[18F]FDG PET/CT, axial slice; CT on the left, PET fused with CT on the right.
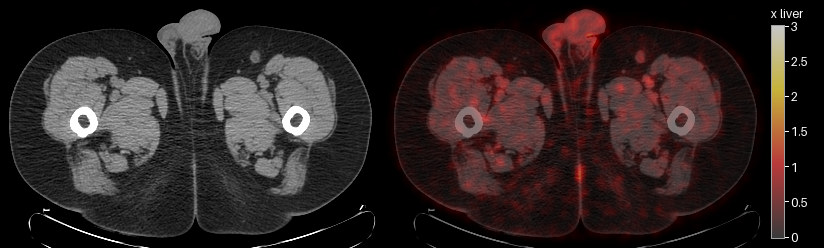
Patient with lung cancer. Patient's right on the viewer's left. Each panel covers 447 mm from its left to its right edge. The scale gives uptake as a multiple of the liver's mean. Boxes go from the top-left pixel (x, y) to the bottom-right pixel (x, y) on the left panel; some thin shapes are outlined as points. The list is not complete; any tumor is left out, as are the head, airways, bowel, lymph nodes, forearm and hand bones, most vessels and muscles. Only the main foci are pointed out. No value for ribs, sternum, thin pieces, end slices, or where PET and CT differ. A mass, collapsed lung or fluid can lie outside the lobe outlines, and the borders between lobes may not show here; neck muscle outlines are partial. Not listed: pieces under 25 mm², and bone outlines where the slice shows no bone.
Upper thighs.
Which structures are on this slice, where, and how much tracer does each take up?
[{"structure": "left gluteus maximus", "location": "(285, 153) to (303, 188)", "uptake": "about 0.2 x liver"}, {"structure": "right gluteus maximus", "location": "(73, 153) to (112, 192)", "uptake": "about 0.3 x liver"}, {"structure": "left femur", "location": "(282, 106) to (309, 135)", "uptake": "about 0.2 x liver"}, {"structure": "right femur", "location": "(70, 107) to (97, 136)", "uptake": "about 0.2 x liver"}]